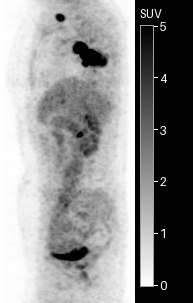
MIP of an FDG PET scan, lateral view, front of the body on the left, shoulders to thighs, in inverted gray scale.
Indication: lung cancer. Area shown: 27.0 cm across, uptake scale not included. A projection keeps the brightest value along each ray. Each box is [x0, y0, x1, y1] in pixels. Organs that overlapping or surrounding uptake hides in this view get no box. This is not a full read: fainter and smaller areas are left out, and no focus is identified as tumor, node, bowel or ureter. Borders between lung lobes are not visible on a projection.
Visible uptake, head to foot:
- Liver: [33, 76, 112, 144]; projected value about SUV 2.5
- Urinary bladder: [48, 238, 89, 263]; peak over SUV 5, where the scale ends
- Kidney region: [73, 107, 104, 164]; peak over SUV 5, where the scale ends
An area of increased uptake lies at the level of the chest, covering [71, 40, 108, 68]; peak over SUV 5, where the scale ends. Focal uptake at the level of the lower neck or upper chest, at [54, 13, 66, 23]: peak over SUV 5, where the scale ends.